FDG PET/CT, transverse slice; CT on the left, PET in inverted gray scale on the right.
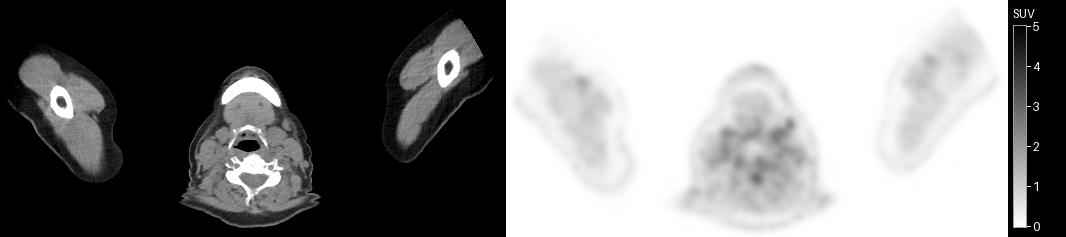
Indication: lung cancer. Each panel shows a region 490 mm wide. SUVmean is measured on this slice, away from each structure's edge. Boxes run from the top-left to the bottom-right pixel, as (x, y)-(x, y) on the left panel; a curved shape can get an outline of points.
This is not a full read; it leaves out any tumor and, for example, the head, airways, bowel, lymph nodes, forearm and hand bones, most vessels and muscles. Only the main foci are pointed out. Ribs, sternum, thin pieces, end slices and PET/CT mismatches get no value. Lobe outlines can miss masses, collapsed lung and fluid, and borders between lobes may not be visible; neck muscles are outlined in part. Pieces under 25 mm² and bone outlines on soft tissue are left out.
Level of the middle cervical spine.
The left deep back muscles (part) are at (263, 197)-(271, 203). Left humerus, (438, 48)-(458, 86), SUVmean 0.8. Right humerus (50, 85)-(72, 118): SUVmean 0.8. The cervical vertebra is at outline (234, 157) (239, 161) (257, 157) (266, 163) (276, 160) (281, 169) (277, 170) (271, 164) (267, 169) (273, 176) (278, 174) (278, 181) (260, 188) (247, 203) (244, 187) (230, 181) (226, 175) (240, 165) (232, 162), SUVmean 2.1.